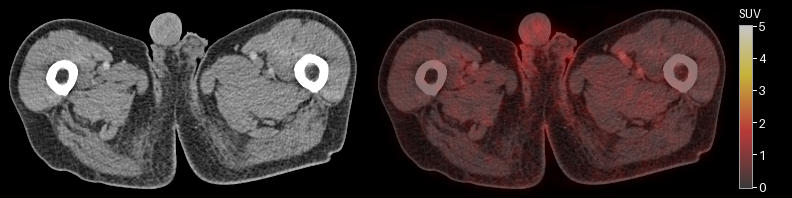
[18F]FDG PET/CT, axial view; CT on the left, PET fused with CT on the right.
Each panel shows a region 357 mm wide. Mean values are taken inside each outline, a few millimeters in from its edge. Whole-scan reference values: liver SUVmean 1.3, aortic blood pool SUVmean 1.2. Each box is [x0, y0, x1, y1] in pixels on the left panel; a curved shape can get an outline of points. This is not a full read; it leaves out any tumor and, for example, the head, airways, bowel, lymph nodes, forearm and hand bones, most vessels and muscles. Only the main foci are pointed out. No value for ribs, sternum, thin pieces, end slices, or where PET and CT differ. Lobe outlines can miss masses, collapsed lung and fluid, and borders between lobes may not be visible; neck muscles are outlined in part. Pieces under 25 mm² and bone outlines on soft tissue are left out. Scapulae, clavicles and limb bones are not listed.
Level of the upper thighs, below the pelvic bones.
[{"structure": "left gluteus maximus", "location": "[251, 106, 321, 158]", "uptake": "SUVmean 0.5"}, {"structure": "right gluteus maximus", "location": "[60, 126, 122, 166]", "uptake": "SUVmean 0.4"}]